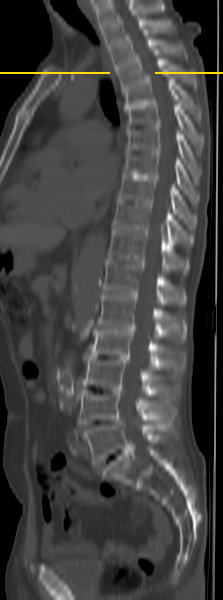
The yellow line on this side view shows where the following axial slice lies.
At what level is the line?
The line runs through the body of T4.
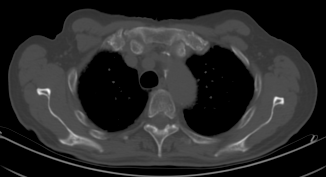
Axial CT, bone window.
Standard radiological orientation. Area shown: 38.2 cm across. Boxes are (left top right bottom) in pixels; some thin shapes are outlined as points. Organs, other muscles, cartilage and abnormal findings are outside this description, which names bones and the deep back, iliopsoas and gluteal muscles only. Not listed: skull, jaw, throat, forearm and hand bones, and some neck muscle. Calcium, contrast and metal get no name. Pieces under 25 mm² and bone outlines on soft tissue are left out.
T4: (148 90 175 118) and outline 146,125 159,130 172,125 177,128 175,132 162,140 159,156 156,141 144,129. The part of T5 is at (184 139 189 143). Left rib 1: (196 42 207 51). Left rib 2 at (233 48 248 65). Left rib 3 at (255 76 260 95). The left rib 4 is at (239 108 253 128). Left rib 5: outline 180,125 198,136 217,140 211,143 195,142 181,129. Right rib 1 at (106 37 120 50). The right rib 2 is at (68 71 76 93). Right rib 3: (75 111 85 124). Right rib 4: (91 130 105 138). Sternum: (133 27 184 45). Left clavicle at (172 42 185 56). Right clavicle at (129 39 144 53). Left scapula: outline 275,96 282,97 283,103 276,105 269,121 247,138 248,147 245,150 216,154 227,144 243,138 265,122 271,113. Right scapula: outline 37,88 49,88 49,105 52,111 72,131 96,140 102,149 86,144 70,145 61,142 59,139 66,136 67,130 50,112 47,98 38,94. Left paraspinal muscles at (164 135 189 152). Right paraspinal muscles: (128 134 154 152).